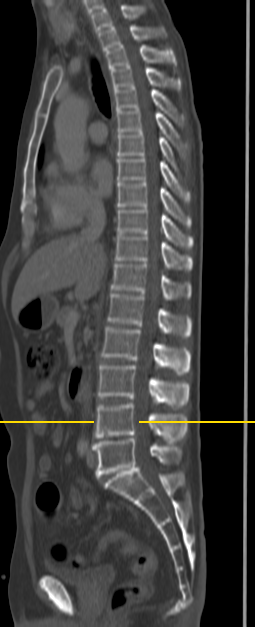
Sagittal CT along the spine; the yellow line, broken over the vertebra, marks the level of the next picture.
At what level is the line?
Level: L4.
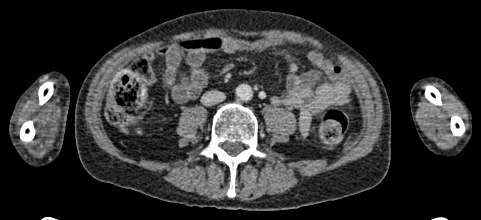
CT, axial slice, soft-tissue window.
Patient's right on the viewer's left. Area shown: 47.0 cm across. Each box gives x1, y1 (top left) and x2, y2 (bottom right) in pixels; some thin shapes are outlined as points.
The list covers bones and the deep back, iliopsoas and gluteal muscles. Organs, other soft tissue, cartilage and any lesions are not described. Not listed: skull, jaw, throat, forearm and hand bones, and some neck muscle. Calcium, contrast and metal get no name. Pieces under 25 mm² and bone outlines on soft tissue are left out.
| Structure | Location |
|---|---|
| L4 vertebra | outline 231,104 241,105 253,114 256,119 254,149 264,154 251,153 236,165 233,196 228,195 231,184 228,164 214,152 211,156 202,153 212,141 215,113 |
| left deep back muscles | x1=240 y1=162 x2=293 y2=198 |
| right deep back muscles | x1=169 y1=162 x2=227 y2=196 |
| left psoas | x1=263 y1=107 x2=294 y2=141 |
| right psoas | x1=179 y1=107 x2=205 y2=143 |